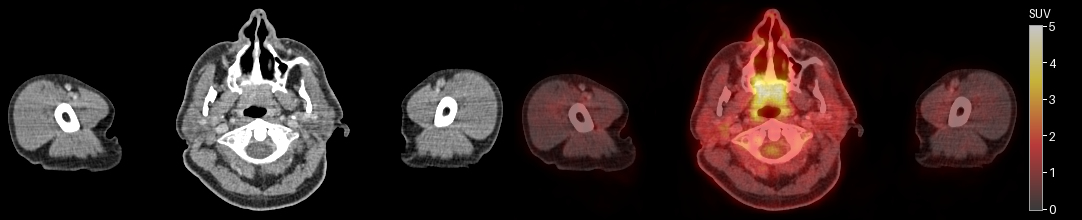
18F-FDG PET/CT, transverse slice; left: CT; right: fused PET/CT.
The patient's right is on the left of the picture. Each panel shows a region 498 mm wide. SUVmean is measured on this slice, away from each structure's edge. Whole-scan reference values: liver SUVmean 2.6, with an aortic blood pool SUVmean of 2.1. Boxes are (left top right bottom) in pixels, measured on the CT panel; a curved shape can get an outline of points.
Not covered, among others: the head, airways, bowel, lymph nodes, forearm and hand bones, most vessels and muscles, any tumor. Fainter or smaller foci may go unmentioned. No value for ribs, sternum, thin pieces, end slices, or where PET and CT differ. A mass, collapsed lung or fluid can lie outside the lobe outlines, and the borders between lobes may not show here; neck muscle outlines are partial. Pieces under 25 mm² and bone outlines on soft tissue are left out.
Level of the upper cervical spine.
The left humerus is at (434 97 456 126), SUVmean 0.6. The right humerus is at (55 103 78 132), SUVmean 0.6. Cervical vertebrae (parts of two levels), outline 258,119 297,133 297,138 288,143 285,152 272,161 256,164 218,141 224,134 and (255 126 265 139), SUVmean 1.9.
Focal uptake at the level of the upper neck, near the midline, in front of the spine, at (239 77 270 106): peak SUV 4.7 in this picture.